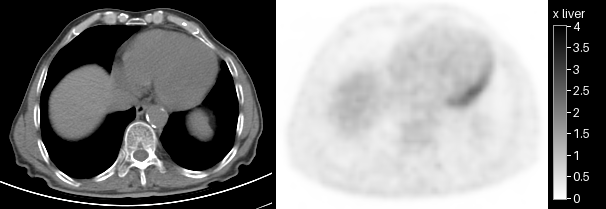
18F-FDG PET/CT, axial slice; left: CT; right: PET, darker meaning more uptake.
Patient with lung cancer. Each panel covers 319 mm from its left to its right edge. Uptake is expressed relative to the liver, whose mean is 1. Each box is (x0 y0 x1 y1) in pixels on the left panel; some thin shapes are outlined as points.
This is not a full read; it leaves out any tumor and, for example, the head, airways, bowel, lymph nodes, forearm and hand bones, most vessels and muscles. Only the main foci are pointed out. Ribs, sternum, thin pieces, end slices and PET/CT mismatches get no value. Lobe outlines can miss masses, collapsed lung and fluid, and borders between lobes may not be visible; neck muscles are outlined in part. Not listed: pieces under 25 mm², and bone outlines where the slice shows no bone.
Lower chest and upper abdomen.
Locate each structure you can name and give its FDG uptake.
Outlined structures:
Liver: (49 66 115 137); here 1.0 times the whole liver's mean
Lower lobe of the left lung: (160 104 238 169); about 0.3 x liver
Lower lobe of the right lung: (40 91 135 178); about 0.4 x liver
Middle lobe of the right lung: (43 25 138 90); about 0.2 x liver
Upper lobe of the left lung: (205 63 236 105)
Spleen: (191 115 208 136)
Heart muscle: outline 190,41 201,42 214,52 218,64 217,75 199,100 186,107 170,107 155,94 153,79 170,55; up to 2.4 x liver
Right atrium: (114 54 148 93); about 0.8 x liver
Left ventricle: (162 47 212 99); about 0.9 x liver
Right ventricle: (127 30 190 80); about 0.8 x liver
Aorta: (146 106 167 127); about 0.8 x liver
IVC: (109 91 135 109); about 0.7 x liver
Left paraspinal muscles: (147 169 184 186); about 0.4 x liver
Right paraspinal muscles: (106 170 139 187); about 0.4 x liver
Sternum: (127 18 145 23)
Vertebrae (parts of two levels): (118 122 165 176) and (140 171 144 183); about 0.8 x liver
Right ribs: (37 69 45 91) and (34 107 39 127) and (38 141 48 162) and (96 150 124 180) and (56 171 78 185)
Left ribs: (194 30 213 47) and (226 60 237 76) and (236 86 242 103) and (237 115 242 134) and (218 148 235 169) and (181 169 205 177)